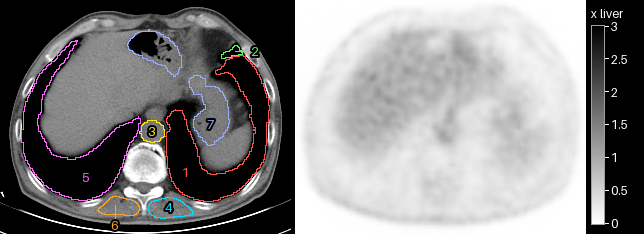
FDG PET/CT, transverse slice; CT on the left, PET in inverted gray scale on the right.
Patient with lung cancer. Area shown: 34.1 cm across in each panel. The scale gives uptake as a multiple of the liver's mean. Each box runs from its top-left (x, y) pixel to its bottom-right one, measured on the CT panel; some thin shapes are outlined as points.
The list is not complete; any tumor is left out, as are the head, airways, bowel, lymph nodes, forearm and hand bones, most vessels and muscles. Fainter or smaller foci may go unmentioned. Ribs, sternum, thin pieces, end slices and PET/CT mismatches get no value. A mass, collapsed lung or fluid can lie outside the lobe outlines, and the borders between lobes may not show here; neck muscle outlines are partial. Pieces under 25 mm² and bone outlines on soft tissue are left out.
Lower chest and upper abdomen.
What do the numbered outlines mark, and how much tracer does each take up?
1: left lower lobe, mean uptake 0.3 times the liver's
2: left upper lobe
3: aorta, mean uptake 0.8 times the liver's
4: left deep back muscles, mean uptake 0.3 times the liver's
5: right lower lobe, mean uptake 0.3 times the liver's
6: right deep back muscles, mean uptake 0.3 times the liver's
7: stomach, mean uptake 0.8 times the liver's
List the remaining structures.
Liver: (42, 31) to (172, 147); here 0.9 times the whole liver's mean
Spleen: (212, 125) to (248, 156); mean uptake 0.7 times the liver's
Inferior vena cava: (112, 106) to (134, 122); mean uptake 0.7 times the liver's
Vertebrae (parts of two levels): (123, 150) to (165, 182) and (152, 187) to (160, 190) and outline (126, 190) (140, 194) (158, 190) (162, 192) (159, 196) (152, 197) (146, 202) (143, 213) (140, 201) (135, 197) (127, 196) (124, 192)
Right ribs: (23, 78) to (33, 96) and (15, 119) to (20, 140) and (27, 170) to (44, 191) and (82, 199) to (100, 206)
Left ribs: (248, 54) to (257, 63) and (264, 80) to (274, 101) and (268, 123) to (274, 144) and (241, 172) to (259, 194) and (192, 202) to (210, 209)